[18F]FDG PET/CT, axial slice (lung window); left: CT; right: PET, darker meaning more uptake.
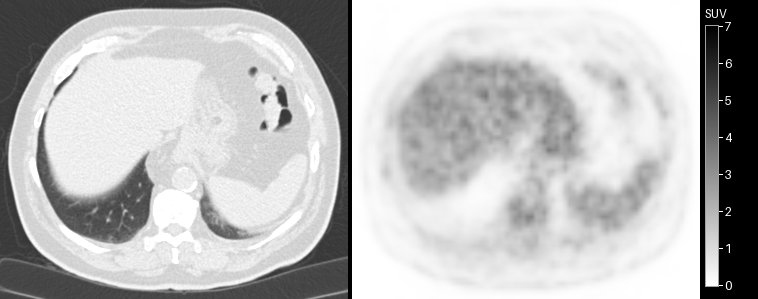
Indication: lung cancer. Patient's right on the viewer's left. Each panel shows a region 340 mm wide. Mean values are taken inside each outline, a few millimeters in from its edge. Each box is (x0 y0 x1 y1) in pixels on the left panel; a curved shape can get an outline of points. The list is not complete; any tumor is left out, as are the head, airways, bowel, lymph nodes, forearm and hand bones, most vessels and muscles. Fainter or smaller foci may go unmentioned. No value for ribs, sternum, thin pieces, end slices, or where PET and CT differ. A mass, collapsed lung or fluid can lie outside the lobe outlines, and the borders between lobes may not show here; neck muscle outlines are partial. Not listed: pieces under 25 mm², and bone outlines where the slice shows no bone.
Lower chest and upper abdomen.
| Structure | Location | Uptake |
|---|---|---|
| liver | (46 57 203 191) | SUVmean 2.4 |
| left lower lobe | outline 203,186 217,211 229,223 259,233 247,239 226,239 215,234 201,217 | - |
| right lower lobe | outline 44,114 46,156 57,182 69,194 86,197 110,191 147,154 145,170 153,183 148,217 131,239 111,243 81,236 55,213 37,170 38,131 and (55 87 60 94) | SUVmean 0.4 |
| right middle lobe | (58 74 73 86) | - |
| spleen | (209 154 307 225) | SUVmean 2.2 |
| stomach | (177 83 236 173) | SUVmean 2.4 |
| aorta | (172 167 196 190) | SUVmean 1.7 |
| inferior vena cava | (143 140 156 148) | - |
| left deep back muscles | (180 246 230 270) | SUVmean 0.8 |
| right deep back muscles | (118 244 170 270) | SUVmean 0.9 |
| vertebrae (parts of two levels) | (144 191 200 251) and (172 248 177 262) | SUVmean 2.5 |
| right ribs | (54 61 72 83) and (35 109 42 126) and (31 158 39 186) and (61 228 108 253) | - |
| left ribs | (305 95 313 114) and (311 146 317 171) and (248 214 299 250) | - |